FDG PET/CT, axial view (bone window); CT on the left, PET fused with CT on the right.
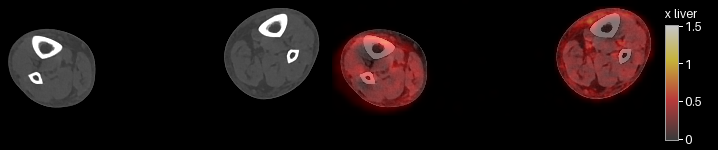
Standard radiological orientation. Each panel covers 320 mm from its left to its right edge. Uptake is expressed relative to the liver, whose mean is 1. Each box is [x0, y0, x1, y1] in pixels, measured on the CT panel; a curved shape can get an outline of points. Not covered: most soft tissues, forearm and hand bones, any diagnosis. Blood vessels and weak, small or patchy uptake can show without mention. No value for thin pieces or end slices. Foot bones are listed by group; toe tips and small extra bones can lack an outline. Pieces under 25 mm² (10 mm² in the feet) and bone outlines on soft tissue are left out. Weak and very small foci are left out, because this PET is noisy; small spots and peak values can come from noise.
Lower legs.
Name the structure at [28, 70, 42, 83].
Right fibula.
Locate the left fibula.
At [286, 49, 299, 62].
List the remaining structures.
Left tibia: [259, 12, 288, 37]; mean uptake 0.1 times the liver's
Right tibia: [31, 35, 61, 59]; mean uptake 0.3 times the liver's